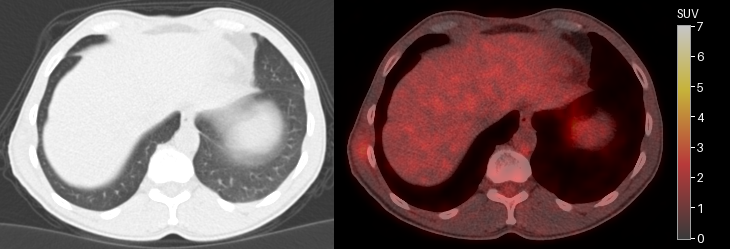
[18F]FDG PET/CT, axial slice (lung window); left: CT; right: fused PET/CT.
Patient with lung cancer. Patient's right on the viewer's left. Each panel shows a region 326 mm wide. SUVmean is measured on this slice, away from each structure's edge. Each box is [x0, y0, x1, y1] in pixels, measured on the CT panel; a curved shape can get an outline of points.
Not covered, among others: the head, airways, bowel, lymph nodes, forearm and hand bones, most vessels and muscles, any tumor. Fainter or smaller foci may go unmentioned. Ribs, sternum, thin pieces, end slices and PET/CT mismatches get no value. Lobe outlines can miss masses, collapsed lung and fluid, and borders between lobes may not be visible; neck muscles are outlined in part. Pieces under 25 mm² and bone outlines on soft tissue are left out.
Lower chest and upper abdomen.
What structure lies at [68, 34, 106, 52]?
Right middle lobe.
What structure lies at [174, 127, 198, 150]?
Aorta, SUVmean about 1.4, below the liver.
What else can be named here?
Left lower lobe: [193, 88, 306, 203]; SUVmean about 0.5, well below the liver
Spleen: [245, 116, 272, 146]
Liver: [44, 33, 218, 186]; SUVmean about 1.8
Vertebra: [149, 153, 193, 182] and outline 185,192 188,193 187,200 178,203 174,209 176,223 168,222 171,212 164,202 158,202 149,197 149,193 152,195 159,193 166,198 174,198
Inferior vena cava: [144, 107, 172, 124]; SUVmean about 1.4, below the liver
Left upper lobe: [251, 33, 303, 92]; SUVmean about 0.4, well below the liver
Left ribs: [294, 64, 307, 86] and [308, 113, 313, 133] and [294, 151, 307, 175] and [258, 191, 280, 206] and [218, 199, 233, 210]
Right lower lobe: outline 76,51 81,57 56,82 41,130 44,157 53,172 67,184 77,188 96,188 112,181 121,172 139,139 174,111 180,113 180,126 169,140 156,145 135,192 123,203 106,210 85,209 60,197 45,177 36,153 37,108 48,78 65,54; SUVmean about 0.4, well below the liver
Right deep back muscles: [114, 201, 167, 229]; SUVmean about 0.8
Right ribs: [47, 56, 61, 73] and [30, 104, 36, 123] and [30, 145, 36, 166] and [51, 193, 69, 207] and [101, 208, 119, 218]
Left deep back muscles: [179, 198, 236, 229]; SUVmean about 0.8